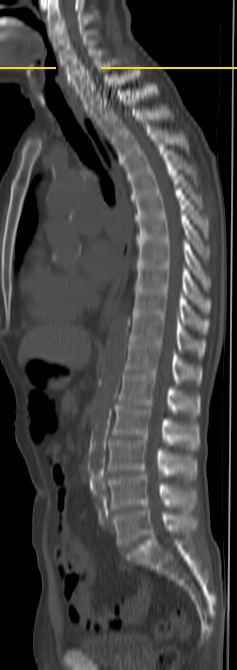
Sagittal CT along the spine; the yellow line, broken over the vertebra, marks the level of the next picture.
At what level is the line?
The slice is at C5.
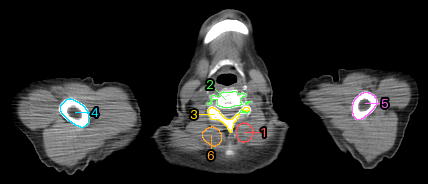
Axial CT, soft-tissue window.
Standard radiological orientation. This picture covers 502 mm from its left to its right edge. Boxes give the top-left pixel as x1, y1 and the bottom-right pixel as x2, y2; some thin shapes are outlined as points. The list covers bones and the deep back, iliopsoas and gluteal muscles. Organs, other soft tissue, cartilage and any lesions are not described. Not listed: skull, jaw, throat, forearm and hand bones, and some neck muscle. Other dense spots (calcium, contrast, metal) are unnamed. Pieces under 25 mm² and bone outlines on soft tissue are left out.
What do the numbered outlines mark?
1: left deep back muscles (part)
2: C5 vertebra
3: C6 vertebra
4: right humerus
5: left humerus
6: right deep back muscles (part)